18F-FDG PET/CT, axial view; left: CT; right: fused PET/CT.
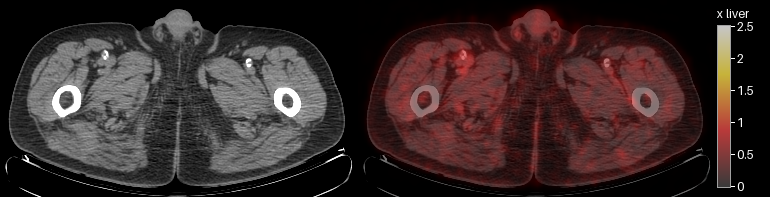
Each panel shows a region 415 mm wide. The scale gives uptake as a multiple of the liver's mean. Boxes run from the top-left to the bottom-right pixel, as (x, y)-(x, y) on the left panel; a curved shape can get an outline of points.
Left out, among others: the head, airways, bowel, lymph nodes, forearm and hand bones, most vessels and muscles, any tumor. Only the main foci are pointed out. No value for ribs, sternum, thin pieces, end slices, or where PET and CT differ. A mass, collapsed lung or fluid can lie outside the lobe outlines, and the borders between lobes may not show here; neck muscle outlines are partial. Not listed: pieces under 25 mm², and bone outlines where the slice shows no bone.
Level of the upper thighs, below the pelvic bones.
Left gluteus maximus, (216, 125)-(301, 168), mean uptake 0.3 times the liver's. Right gluteus maximus, (47, 123)-(143, 169), mean uptake 0.3 times the liver's. Left femur (274, 87)-(300, 116): mean uptake 0.2 times the liver's. Right femur, (52, 85)-(80, 116), mean uptake 0.3 times the liver's.